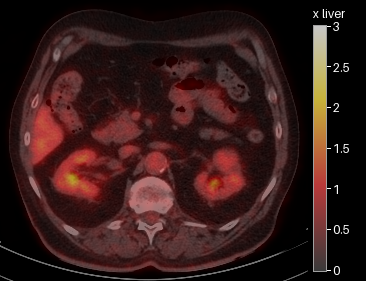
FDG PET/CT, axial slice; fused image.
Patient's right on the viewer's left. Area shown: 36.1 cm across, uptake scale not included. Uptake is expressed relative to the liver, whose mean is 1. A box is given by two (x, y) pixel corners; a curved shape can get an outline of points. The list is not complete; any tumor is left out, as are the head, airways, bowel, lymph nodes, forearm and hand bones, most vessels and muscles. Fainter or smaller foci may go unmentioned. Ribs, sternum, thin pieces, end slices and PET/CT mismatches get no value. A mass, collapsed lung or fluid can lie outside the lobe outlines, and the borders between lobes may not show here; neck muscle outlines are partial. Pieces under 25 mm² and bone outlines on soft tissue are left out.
Abdomen.
Outlined structures:
Left kidney: (194, 148)-(244, 199); mean uptake 0.9 times the liver's
Right kidney: (52, 150)-(98, 197); mean uptake 1.2 times the liver's
Liver: (30, 105)-(62, 163); mean uptake on this slice 1.1 times the whole liver's mean
Pancreas: (108, 110)-(139, 142) and (199, 128)-(229, 140); mean uptake 0.6 times the liver's
Aorta: (144, 151)-(167, 174); mean uptake 0.8 times the liver's
Inferior vena cava: (118, 146)-(134, 158)
Left deep back muscles: (156, 228)-(213, 256); mean uptake 0.3 times the liver's
Right deep back muscles: (86, 232)-(145, 255); mean uptake 0.3 times the liver's
Vertebrae (parts of two levels): (131, 178)-(168, 191) and (129, 198)-(171, 213) and (138, 222)-(162, 243)
Right ribs: (31, 95)-(37, 107) and (25, 132)-(29, 145) and (29, 176)-(39, 196) and (107, 221)-(120, 228) and (63, 224)-(78, 234)
Left ribs: (269, 97)-(276, 101) and (276, 123)-(281, 137) and (262, 178)-(275, 199) and (220, 219)-(238, 230) and (184, 222)-(205, 227)